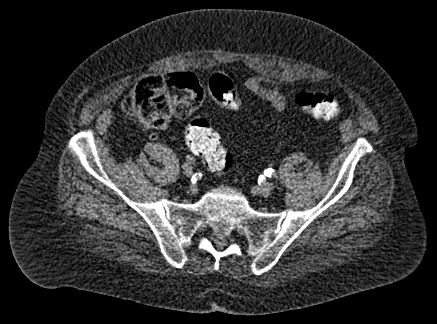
Transverse CT slice, soft-tissue window.
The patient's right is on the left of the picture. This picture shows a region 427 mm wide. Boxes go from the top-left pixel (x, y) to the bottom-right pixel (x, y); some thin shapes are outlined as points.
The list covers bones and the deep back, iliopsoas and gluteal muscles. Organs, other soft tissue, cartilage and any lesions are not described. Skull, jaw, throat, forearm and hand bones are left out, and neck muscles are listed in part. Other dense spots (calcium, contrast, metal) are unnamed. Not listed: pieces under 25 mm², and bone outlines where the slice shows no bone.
Pelvic level.
Labeled structures:
- Left ilium: outline (358, 138) (364, 138) (371, 151) (357, 159) (344, 194) (288, 244) (273, 266) (255, 274) (252, 262) (277, 237) (284, 215) (291, 210) (299, 212) (310, 207) (329, 191) (351, 157)
- Right ilium: outline (83, 130) (93, 132) (100, 164) (124, 192) (143, 202) (163, 201) (163, 214) (185, 255) (180, 268) (166, 260) (157, 236) (143, 216) (111, 187) (87, 171) (71, 151) (69, 142)
- Sacrum: (164, 192) to (283, 255) and outline (201, 239) (207, 239) (217, 252) (223, 252) (232, 244) (236, 244) (240, 254) (223, 255) (217, 261) (215, 269) (215, 256) (207, 249) (198, 248)
- Left deep back muscles: (223, 258) to (248, 278)
- Right deep back muscles: (188, 252) to (211, 274)
- Left gluteus maximus: outline (365, 235) (374, 236) (374, 243) (350, 260) (290, 280) (269, 281) (269, 276) (281, 265) (300, 253) (325, 249)
- Right gluteus maximus: (75, 227) to (160, 272)
- Left gluteus medius: outline (375, 165) (384, 165) (388, 173) (384, 218) (365, 228) (295, 246) (295, 241) (303, 233) (360, 197)
- Right gluteus medius: outline (66, 168) (74, 170) (124, 212) (145, 222) (150, 237) (135, 237) (103, 221) (64, 211) (58, 203) (57, 184) (58, 176)
- Left gluteus minimus: outline (361, 159) (367, 159) (368, 172) (356, 197) (339, 211) (323, 215) (326, 208) (345, 194)
- Right gluteus minimus: (77, 168) to (108, 192)
- Left iliopsoas: (278, 144) to (353, 209)
- Right iliopsoas: (98, 145) to (177, 200)